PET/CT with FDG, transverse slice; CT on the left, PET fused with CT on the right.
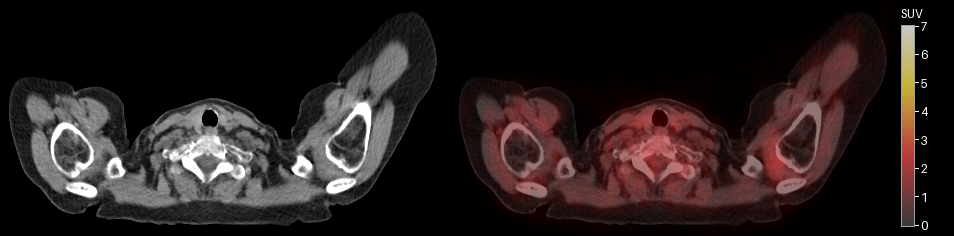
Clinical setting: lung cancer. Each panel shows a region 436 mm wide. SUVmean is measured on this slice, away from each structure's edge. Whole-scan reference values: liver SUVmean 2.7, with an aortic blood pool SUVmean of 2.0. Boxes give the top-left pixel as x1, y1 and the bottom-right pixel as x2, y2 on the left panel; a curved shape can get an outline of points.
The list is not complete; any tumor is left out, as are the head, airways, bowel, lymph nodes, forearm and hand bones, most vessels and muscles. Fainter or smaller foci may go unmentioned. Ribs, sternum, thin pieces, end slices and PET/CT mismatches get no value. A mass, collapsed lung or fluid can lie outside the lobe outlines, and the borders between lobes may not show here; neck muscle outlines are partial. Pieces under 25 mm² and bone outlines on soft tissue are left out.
Level of the thoracic inlet.
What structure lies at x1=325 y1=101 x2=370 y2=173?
Left humerus, SUVmean 0.5.
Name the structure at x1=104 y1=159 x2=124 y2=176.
Right clavicle.
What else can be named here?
Left scapula: x1=327 y1=176 x2=354 y2=193; SUVmean 0.8
Left clavicle: x1=292 y1=157 x2=312 y2=175
Right scapula: x1=67 y1=180 x2=96 y2=197; SUVmean 0.9
Vertebrae (parts of two levels): x1=171 y1=139 x2=228 y2=181 and x1=223 y1=162 x2=244 y2=178 and x1=171 y1=165 x2=179 y2=172; SUVmean 1.7
Right thyroid lobe: x1=190 y1=109 x2=203 y2=133
Left thyroid lobe: x1=218 y1=113 x2=227 y2=125
Right humerus: x1=51 y1=122 x2=93 y2=178; SUVmean 0.5
Left deep back muscles: x1=212 y1=178 x2=237 y2=200; SUVmean 1.1
Right deep back muscles: x1=172 y1=173 x2=197 y2=197; SUVmean 1.1